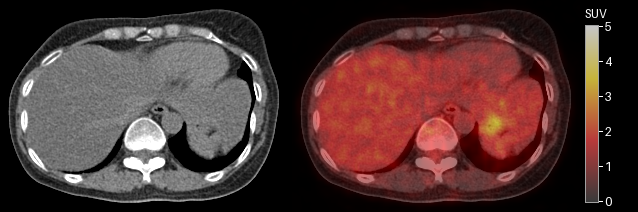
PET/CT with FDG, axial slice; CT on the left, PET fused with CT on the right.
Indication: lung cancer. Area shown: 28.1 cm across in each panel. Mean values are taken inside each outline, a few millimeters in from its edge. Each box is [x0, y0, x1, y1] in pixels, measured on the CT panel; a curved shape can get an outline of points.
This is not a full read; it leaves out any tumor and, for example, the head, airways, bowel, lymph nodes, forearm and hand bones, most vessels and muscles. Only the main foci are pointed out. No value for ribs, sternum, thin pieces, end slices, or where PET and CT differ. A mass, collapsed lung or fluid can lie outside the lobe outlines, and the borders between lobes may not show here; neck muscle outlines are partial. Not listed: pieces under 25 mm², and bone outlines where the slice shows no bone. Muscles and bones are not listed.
Lower chest and upper abdomen.
The liver is at [28, 46, 161, 170] and [172, 81, 244, 136], mean SUV 1.8. The lower lobe of the left lung is at outline 249,125 243,150 218,170 187,168 168,145 168,140 178,132 186,139 190,156 202,160 205,168 211,161 218,161 231,151 and [249, 83, 254, 107]. Lower lobe of the right lung: [90, 140, 120, 170]. Upper lobe of the left lung at [238, 63, 251, 82]. Spleen [192, 131, 229, 156]: mean SUV 2.0, similar to the liver. The stomach with its contents is at [188, 117, 212, 136]. Heart muscle at [185, 44, 229, 88]. Left ventricle, [198, 49, 223, 76], mean SUV 1.1, below the liver. Right ventricle [147, 41, 203, 80]: mean SUV 1.2, below the liver. Aorta, [162, 112, 183, 134], mean SUV 1.3, below the liver. The IVC is at [128, 103, 144, 116].